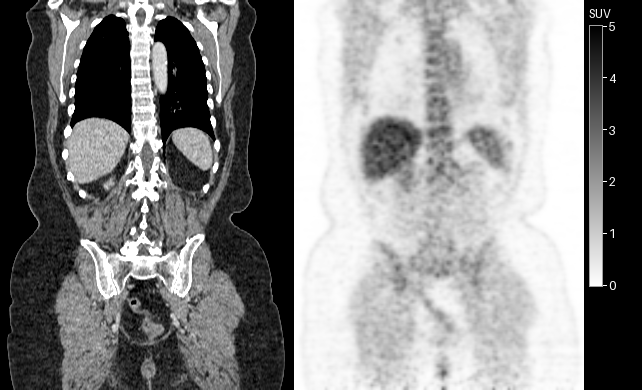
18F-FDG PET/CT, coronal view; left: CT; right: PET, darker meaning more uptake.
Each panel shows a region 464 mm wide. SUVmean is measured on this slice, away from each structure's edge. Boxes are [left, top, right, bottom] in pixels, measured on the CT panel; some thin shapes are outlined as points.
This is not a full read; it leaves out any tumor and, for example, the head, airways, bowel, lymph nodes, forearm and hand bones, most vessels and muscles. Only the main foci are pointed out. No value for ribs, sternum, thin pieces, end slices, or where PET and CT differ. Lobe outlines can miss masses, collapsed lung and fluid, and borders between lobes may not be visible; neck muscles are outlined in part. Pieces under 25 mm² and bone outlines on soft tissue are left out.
The plane lies in the back part of the trunk.
The right kidney is at [104, 182, 111, 186]. Liver [67, 118, 127, 183]: SUVmean 3.3. Left lower lobe, [161, 49, 213, 143], SUVmean 0.7. The right lower lobe is at [71, 45, 129, 132], SUVmean 0.6. The left upper lobe is at [154, 17, 197, 51], SUVmean 0.5. Right upper lobe, [81, 17, 127, 57], SUVmean 0.5. The spleen is at [172, 127, 211, 170], SUVmean 2.4. Aorta, [152, 43, 167, 93], SUVmean 2.0. Left deep back muscles, [148, 187, 185, 243] and [149, 0, 158, 5], SUVmean 1.0. The right deep back muscles are at [106, 193, 138, 245] and [121, 0, 132, 3], SUVmean 1.0. The left gluteus maximus is at [179, 270, 240, 389], SUVmean 1.0. The right gluteus maximus is at [57, 276, 113, 389], SUVmean 1.1. Left gluteus medius, [192, 244, 212, 291], SUVmean 1.0. Right gluteus medius, [76, 247, 96, 293], SUVmean 1.1. The left ilium is at [173, 234, 202, 297], SUVmean 1.8. Right ilium outline 81,240 94,242 103,251 106,267 110,272 111,282 116,292 110,297 105,297 98,288 95,261 88,249 82,245: SUVmean 1.9. The sacrum is at [106, 251, 178, 293], SUVmean 1.6. Left clavicle at [195, 0, 215, 5]. The left scapula is at outline 198,9 200,9 203,16 206,19 208,19 209,21 211,19 215,19 216,21 216,42 218,49 218,68 220,77 220,87 219,88 220,100 219,102 218,102 216,98 219,91 219,82 220,81 219,73 217,70 216,43 210,30 206,27 205,24 202,21 199,20 198,18 and [219, 0, 233, 5], SUVmean 1.2. Right scapula outline 61,13 71,21 78,21 67,37 65,45 61,77 64,96 62,102 60,100 60,75 67,30 and [48, 0, 61, 8]: SUVmean 1.3. Vertebrae (parts of 18 levels), [135, 0, 146, 3] and [128, 4, 152, 12] and [158, 4, 162, 8] and [128, 11, 136, 25] and [144, 13, 152, 27] and [131, 28, 150, 40] and [130, 41, 149, 53] and [130, 54, 148, 66] and [131, 67, 149, 80] and [131, 81, 151, 95] and [132, 96, 153, 110] and [132, 109, 155, 123] and [133, 122, 155, 138] and [135, 139, 142, 151] and [150, 139, 157, 151] and [135, 156, 142, 179] and [150, 157, 158, 181] and outline 136,172 139,172 139,183 147,182 149,188 152,189 152,200 147,194 142,194 137,198 137,191 142,186 138,183 129,181 126,185 126,180 131,180 and [153, 172, 165, 186] and [132, 191, 136, 198] and [154, 193, 157, 200] and [142, 199, 147, 211] and [140, 216, 146, 228] and [131, 229, 132, 233] and [129, 232, 149, 248] and [123, 244, 127, 248] and [149, 247, 157, 252] and [130, 249, 137, 252], SUVmean 2.5. Right ribs: [115, 13, 125, 16] and [92, 19, 101, 25] and [126, 24, 129, 29] and [79, 41, 85, 48] and [74, 60, 78, 66] and [71, 75, 76, 81] and [69, 88, 73, 96] and [68, 105, 73, 115] and [65, 126, 70, 136] and [131, 144, 133, 151] and [62, 148, 67, 158] and [126, 161, 133, 173] and [67, 171, 73, 179] and [79, 189, 84, 196]. Left ribs: [156, 15, 165, 20] and [183, 22, 191, 31] and [150, 26, 153, 33] and [196, 41, 202, 50] and [201, 56, 207, 65] and [205, 71, 209, 80] and [206, 84, 211, 93] and [208, 99, 212, 108] and [210, 116, 214, 126] and [214, 139, 219, 149] and [158, 141, 161, 147] and [213, 161, 216, 171] and [160, 163, 165, 171] and [203, 184, 207, 190].